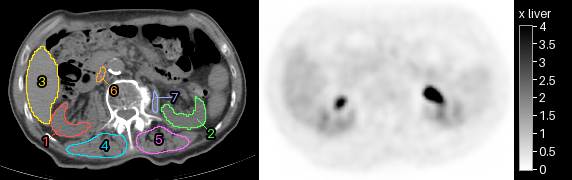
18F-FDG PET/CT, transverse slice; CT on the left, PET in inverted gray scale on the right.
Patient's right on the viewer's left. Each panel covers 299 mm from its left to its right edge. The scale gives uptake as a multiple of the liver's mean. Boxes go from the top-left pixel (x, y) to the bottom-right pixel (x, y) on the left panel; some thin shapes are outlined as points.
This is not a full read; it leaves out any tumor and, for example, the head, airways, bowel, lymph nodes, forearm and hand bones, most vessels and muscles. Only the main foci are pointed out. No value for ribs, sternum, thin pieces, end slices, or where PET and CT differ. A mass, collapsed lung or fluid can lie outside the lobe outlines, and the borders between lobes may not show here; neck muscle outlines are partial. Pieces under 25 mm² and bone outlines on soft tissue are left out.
Abdomen.
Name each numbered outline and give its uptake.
1: right kidney, mean uptake 1.3 times the liver's
2: left kidney, mean uptake 1.2 times the liver's
3: liver, here 1.0 times the whole liver's mean
4: right deep back muscles, mean uptake 0.4 times the liver's
5: left deep back muscles, mean uptake 0.3 times the liver's
6: inferior vena cava
7: left psoas
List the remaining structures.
Spleen: (209, 94) to (224, 116)
Aorta: (107, 58) to (123, 74); mean uptake 0.8 times the liver's
Right psoas: (96, 101) to (105, 119)
Vertebrae (parts of two levels): outline (121, 80) (134, 81) (143, 96) (143, 111) (160, 119) (153, 119) (148, 125) (133, 119) (129, 124) (131, 147) (127, 127) (123, 123) (118, 122) (115, 126) (99, 129) (111, 118) (106, 102) (108, 88) (115, 81) and (135, 122) to (141, 129) and (118, 124) to (123, 131); mean uptake 0.7 times the liver's
Right ribs: (21, 49) to (27, 62) and (19, 77) to (22, 89) and (24, 104) to (31, 119) and (46, 133) to (54, 140)
Left ribs: (223, 46) to (228, 53) and (231, 66) to (235, 75) and (231, 92) to (234, 105)
On PET there is increased uptake at (164, 85) to (185, 106), in or next to the left kidney (peak over 4 x liver, where the scale ends). Increased uptake in or close to the right kidney lies at (76, 97) to (87, 109); peak over 4 x liver, where the scale ends.